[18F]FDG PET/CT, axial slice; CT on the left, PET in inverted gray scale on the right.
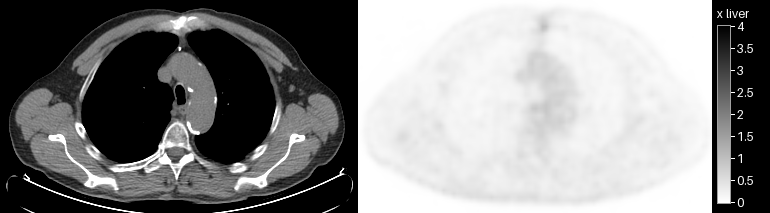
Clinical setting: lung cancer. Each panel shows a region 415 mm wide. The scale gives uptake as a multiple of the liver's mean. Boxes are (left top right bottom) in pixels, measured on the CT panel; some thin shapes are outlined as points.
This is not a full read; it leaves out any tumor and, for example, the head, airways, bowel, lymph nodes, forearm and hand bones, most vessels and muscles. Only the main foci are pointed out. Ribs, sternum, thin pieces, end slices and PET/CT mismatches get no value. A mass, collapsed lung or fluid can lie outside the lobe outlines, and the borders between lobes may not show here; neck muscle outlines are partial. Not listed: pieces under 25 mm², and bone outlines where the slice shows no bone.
Chest.
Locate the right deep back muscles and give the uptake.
At (147 166 172 186); mean uptake 0.4 times the liver's.
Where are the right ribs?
At (80 67 96 96) and (76 124 84 137) and outline 160,145 162,148 160,154 145,166 123,171 112,169 122,164 143,160 153,155 and (87 147 99 159).
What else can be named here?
Left scapula: outline 294,133 303,135 304,138 291,145 286,157 269,172 264,186 243,182 235,187 239,178 257,177 280,160 288,149 290,136
Right upper lobe: (83 33 176 162); mean uptake 0.2 times the liver's
Vertebrae (parts of two levels): (163 122 189 149) and (145 154 169 172) and (180 155 190 161) and (166 156 192 177); mean uptake 0.6 times the liver's
Aorta: (170 54 215 132); mean uptake 0.6 times the liver's
Sternum: (170 17 191 33)
Left upper lobe: (189 32 273 154); mean uptake 0.2 times the liver's
Left lower lobe: (196 133 243 162); mean uptake 0.2 times the liver's
Left deep back muscles: (181 165 207 186); mean uptake 0.3 times the liver's
Left ribs: (271 107 279 132) and (252 145 265 159) and (230 163 244 172)
Right scapula: outline 56,134 64,137 66,149 75,161 97,176 113,178 117,187 109,183 86,185 86,172 69,158 62,142 49,138 50,135